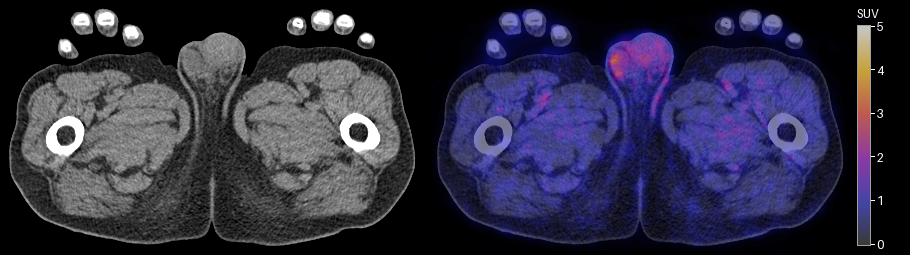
FDG PET/CT, axial slice; left: CT; right: fused PET/CT.
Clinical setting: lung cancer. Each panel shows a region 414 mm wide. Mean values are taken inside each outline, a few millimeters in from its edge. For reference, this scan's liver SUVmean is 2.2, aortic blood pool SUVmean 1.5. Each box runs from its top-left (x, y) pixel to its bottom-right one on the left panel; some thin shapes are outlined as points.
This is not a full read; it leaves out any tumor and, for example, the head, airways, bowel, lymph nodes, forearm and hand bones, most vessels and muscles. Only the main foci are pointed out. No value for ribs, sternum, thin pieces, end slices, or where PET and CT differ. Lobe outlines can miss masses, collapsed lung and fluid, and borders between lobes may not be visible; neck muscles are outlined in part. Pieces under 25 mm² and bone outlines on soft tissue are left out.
Level of the upper thighs, below the pelvic bones.
Left gluteus maximus (302, 164) to (367, 214): mean SUV 0.7. The right gluteus maximus is at (57, 170) to (128, 214), mean SUV 0.7. Left femur, (340, 112) to (379, 151), mean SUV 0.5. Right femur (46, 115) to (83, 155): mean SUV 0.5.